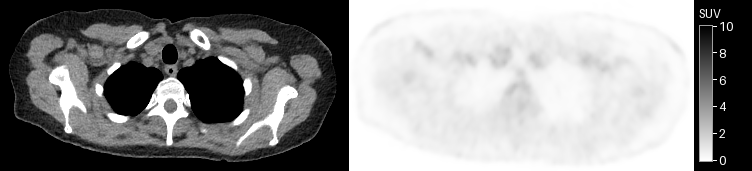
[18F]FDG PET/CT, axial view; CT on the left, PET in inverted gray scale on the right.
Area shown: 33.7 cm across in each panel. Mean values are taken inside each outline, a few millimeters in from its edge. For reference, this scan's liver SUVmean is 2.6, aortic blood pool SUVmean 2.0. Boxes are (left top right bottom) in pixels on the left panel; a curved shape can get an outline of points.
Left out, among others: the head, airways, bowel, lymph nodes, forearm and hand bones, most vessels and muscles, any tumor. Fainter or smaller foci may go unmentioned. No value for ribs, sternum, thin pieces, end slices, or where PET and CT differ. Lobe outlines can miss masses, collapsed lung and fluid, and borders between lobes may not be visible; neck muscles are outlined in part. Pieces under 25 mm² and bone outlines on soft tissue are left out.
Chest.
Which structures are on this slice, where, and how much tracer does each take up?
| Structure | Location | Uptake |
|---|---|---|
| left upper lobe | (178 57 243 123) | SUVmean about 0.3, well below the liver |
| right upper lobe | (104 62 162 116) | SUVmean about 0.3, well below the liver |
| left thyroid lobe | (177 40 182 45) | - |
| right thyroid lobe | (160 37 168 45) | - |
| left deep back muscles | (174 119 196 138) | SUVmean about 0.8 |
| right deep back muscles | (140 116 165 137) | SUVmean about 1.1 |
| left clavicle | (191 30 210 48) | - |
| right clavicle | (127 32 147 48) | - |
| left scapula | outline 286,85 294,88 297,94 284,104 276,142 270,142 272,129 266,124 248,133 256,122 270,113 280,89 | SUVmean about 0.9 |
| right scapula | outline 59,66 68,70 84,108 74,106 69,110 70,131 65,128 66,121 60,107 62,91 49,79 51,72 | SUVmean about 1.0 |
| vertebrae (parts of two levels) | (156 78 183 93) and outline 179,93 183,96 182,108 187,114 178,117 172,124 171,142 168,144 165,119 160,114 147,114 157,106 159,96 | - |
| right ribs | (108 64 119 74) and (97 85 102 95) and (147 95 155 108) and (109 115 128 121) | - |
| left ribs | (219 57 235 69) and (243 81 249 95) and (185 95 189 105) and (233 111 246 124) | - |